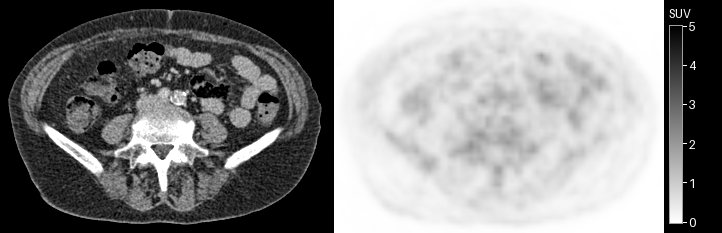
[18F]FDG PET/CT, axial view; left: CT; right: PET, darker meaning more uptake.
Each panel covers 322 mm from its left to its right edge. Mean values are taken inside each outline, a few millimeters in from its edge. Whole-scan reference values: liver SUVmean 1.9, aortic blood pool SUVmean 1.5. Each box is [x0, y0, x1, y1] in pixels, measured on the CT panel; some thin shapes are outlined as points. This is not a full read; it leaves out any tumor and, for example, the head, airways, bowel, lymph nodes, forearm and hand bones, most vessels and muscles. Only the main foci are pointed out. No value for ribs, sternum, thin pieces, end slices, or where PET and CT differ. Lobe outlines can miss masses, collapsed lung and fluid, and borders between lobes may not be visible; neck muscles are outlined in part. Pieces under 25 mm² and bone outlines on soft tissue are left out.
Level of the iliac crests.
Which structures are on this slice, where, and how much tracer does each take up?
Left common iliac artery: [171, 91, 186, 104]. Right common iliac artery: [158, 88, 169, 98]. The left common iliac vein is at [156, 99, 167, 104]. Right common iliac vein: [136, 96, 157, 110]. Left paraspinal muscles, [170, 170, 223, 209], mean SUV 0.6. Right paraspinal muscles [102, 166, 158, 209]: mean SUV 0.6. Left psoas muscle [199, 113, 224, 142]: mean SUV 0.8. The right psoas muscle is at [102, 114, 129, 142], mean SUV 0.8. Left iliac bone, outline 277,128 282,130 270,144 237,166 226,169 226,161 232,154, mean SUV 1.0. The right iliac bone is at outline 43,124 92,154 101,164 101,172 96,175 86,169 54,143, mean SUV 1.1. The vertebra is at [114, 119, 208, 190], mean SUV 1.6.